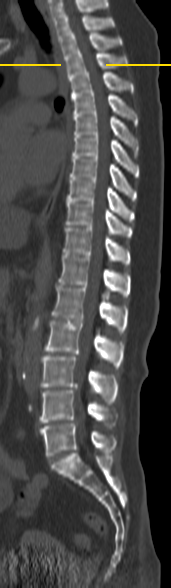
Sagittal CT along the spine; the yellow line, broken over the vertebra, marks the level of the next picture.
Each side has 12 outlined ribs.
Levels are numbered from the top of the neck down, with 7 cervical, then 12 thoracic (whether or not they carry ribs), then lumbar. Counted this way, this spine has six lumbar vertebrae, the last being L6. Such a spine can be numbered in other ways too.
The line runs through the body of T4.
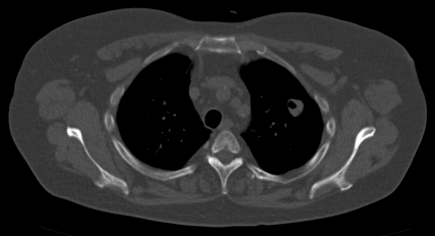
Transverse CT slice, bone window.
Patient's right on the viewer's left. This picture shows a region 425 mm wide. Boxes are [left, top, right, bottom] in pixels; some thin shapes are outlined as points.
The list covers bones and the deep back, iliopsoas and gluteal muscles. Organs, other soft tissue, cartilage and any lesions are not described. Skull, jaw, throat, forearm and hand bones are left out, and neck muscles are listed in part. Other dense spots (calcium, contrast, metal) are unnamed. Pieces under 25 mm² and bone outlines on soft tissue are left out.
[{"structure": "T4 vertebra", "location": "outline 207,157 215,157 224,165 235,159 242,160 242,164 226,177 226,193 223,193 219,174 and [212, 131, 238, 153]"}, {"structure": "left 2nd rib", "location": "[258, 49, 295, 75]"}, {"structure": "left 3rd rib", "location": "[315, 96, 328, 113]"}, {"structure": "left 4th rib", "location": "[327, 119, 334, 135]"}, {"structure": "left 5th rib", "location": "outline 327,142 328,147 320,161 308,173 292,181 279,182 259,178 249,167 252,165 281,179 295,177 306,170 307,163"}, {"structure": "right 2nd rib", "location": "[142, 48, 171, 65]"}, {"structure": "right 3rd rib", "location": "[110, 88, 123, 104]"}, {"structure": "right 4th rib", "location": "[106, 113, 114, 130]"}, {"structure": "right 5th rib", "location": "outline 113,139 149,171 171,173 196,165 191,172 174,178 155,178 139,172 122,158"}, {"structure": "sternum", "location": "[198, 36, 240, 53]"}, {"structure": "left scapula", "location": "outline 368,125 375,131 361,143 347,170 345,177 351,185 341,189 328,183 310,196 315,182 334,173 346,161 357,133"}, {"structure": "right scapula", "location": "outline 69,126 81,131 89,154 102,168 125,181 126,193 117,186 96,184 99,171 81,143 67,134"}, {"structure": "left deep back muscles", "location": "[230, 171, 260, 195]"}, {"structure": "right deep back muscles", "location": "[183, 170, 218, 195]"}]